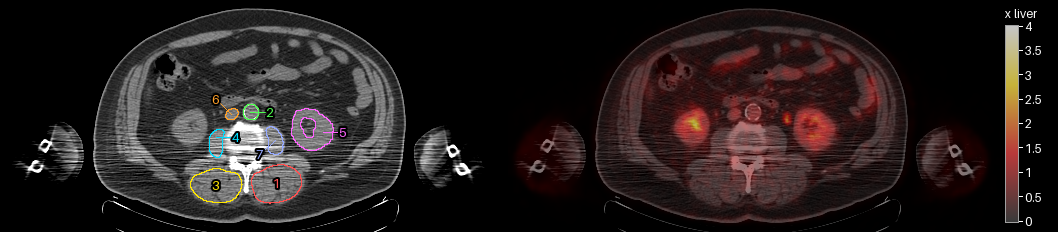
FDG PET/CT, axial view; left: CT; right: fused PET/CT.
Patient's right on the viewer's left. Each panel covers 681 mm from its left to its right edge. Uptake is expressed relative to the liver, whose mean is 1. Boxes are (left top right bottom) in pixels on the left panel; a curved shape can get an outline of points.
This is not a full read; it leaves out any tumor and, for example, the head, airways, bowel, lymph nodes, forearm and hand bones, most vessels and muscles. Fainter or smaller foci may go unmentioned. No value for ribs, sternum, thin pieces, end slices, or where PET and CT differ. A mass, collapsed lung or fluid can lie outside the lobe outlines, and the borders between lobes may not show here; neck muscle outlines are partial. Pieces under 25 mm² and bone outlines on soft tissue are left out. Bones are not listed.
Abdomen.
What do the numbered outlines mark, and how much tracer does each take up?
1: left deep back muscles, mean uptake 0.3 times the liver's
2: aorta, mean uptake 0.8 times the liver's
3: right deep back muscles, mean uptake 0.3 times the liver's
4: right psoas, mean uptake 0.3 times the liver's
5: left kidney, mean uptake 1.2 times the liver's
6: inferior vena cava
7: left psoas, mean uptake 0.3 times the liver's
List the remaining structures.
Right kidney: (171 109 206 144); mean uptake 1.4 times the liver's
Liver: (147 87 151 93)
On PET there is increased uptake at (186 118 197 129), in or next to the right kidney (peak uptake 3.1 times the liver's mean).